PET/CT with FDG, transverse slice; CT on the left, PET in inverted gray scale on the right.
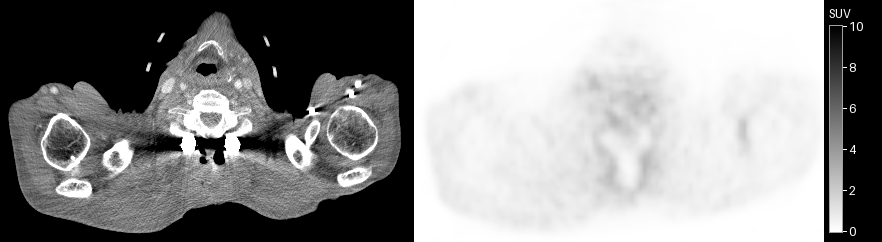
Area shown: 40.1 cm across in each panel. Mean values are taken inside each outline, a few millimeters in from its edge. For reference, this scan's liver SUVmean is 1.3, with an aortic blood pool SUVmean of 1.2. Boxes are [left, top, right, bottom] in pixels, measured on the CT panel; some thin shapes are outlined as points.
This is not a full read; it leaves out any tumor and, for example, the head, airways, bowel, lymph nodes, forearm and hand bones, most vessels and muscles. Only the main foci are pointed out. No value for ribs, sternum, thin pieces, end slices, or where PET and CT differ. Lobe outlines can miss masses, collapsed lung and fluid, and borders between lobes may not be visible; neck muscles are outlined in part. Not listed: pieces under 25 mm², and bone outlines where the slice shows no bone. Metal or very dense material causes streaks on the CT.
Lower neck.
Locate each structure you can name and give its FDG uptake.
[{"structure": "left deep back muscles (part)", "location": "[225, 161, 244, 173]"}, {"structure": "right deep back muscles (part)", "location": "[177, 153, 189, 170]"}, {"structure": "left clavicle", "location": "[285, 133, 317, 170]", "uptake": "SUVmean 0.4"}, {"structure": "right clavicle", "location": "[98, 139, 132, 173]", "uptake": "SUVmean 0.7"}, {"structure": "left humerus", "location": "[327, 105, 377, 160]", "uptake": "SUVmean 0.5"}, {"structure": "right humerus", "location": "[41, 113, 90, 172]", "uptake": "SUVmean 0.4"}, {"structure": "left scapula", "location": "[338, 166, 369, 187] and [302, 120, 319, 153]", "uptake": "SUVmean 0.4"}, {"structure": "right scapula", "location": "[57, 169, 90, 198]", "uptake": "SUVmean 0.5"}, {"structure": "vertebrae (parts of three levels)", "location": "[195, 90, 225, 103] and [169, 99, 249, 137] and [237, 119, 251, 134] and [170, 122, 183, 134] and [209, 158, 216, 168]", "uptake": "SUVmean 1.9"}]